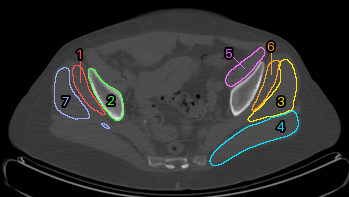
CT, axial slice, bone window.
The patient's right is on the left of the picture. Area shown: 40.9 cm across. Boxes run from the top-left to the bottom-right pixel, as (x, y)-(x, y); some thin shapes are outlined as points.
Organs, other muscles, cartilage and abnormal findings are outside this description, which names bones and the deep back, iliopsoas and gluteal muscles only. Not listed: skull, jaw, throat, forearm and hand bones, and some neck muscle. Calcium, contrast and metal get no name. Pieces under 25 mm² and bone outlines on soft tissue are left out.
Pelvis.
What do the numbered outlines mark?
1: right gluteus minimus
2: right ilium
3: left gluteus medius
4: left gluteus maximus
5: left iliopsoas
6: left gluteus minimus
7: right gluteus medius
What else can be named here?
Left ilium: (230, 61)-(264, 115)
Sacrum: (148, 156)-(188, 168) and (193, 156)-(205, 164)
Right gluteus maximus: outline (55, 113) (121, 139) (145, 159) (146, 167) (140, 168) (120, 156) (58, 135) (52, 128) (52, 116)
Right iliopsoas: (87, 53)-(125, 91)